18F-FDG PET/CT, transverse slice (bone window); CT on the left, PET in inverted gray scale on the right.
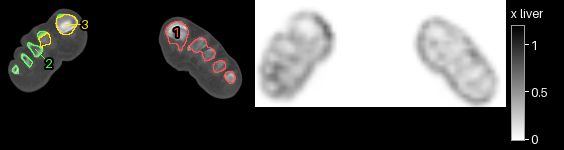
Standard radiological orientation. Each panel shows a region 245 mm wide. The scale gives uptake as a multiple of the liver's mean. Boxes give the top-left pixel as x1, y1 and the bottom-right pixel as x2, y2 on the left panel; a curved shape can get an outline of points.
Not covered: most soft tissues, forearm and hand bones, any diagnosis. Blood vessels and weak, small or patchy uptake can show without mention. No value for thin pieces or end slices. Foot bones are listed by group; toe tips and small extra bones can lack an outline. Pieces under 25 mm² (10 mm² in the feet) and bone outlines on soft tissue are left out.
The slice passes through the ankles or feet.
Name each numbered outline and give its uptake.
1: left metatarsal bones, mean uptake 0.2 times the liver's
2: right toe bones
3: right metatarsal bones, mean uptake 0.4 times the liver's